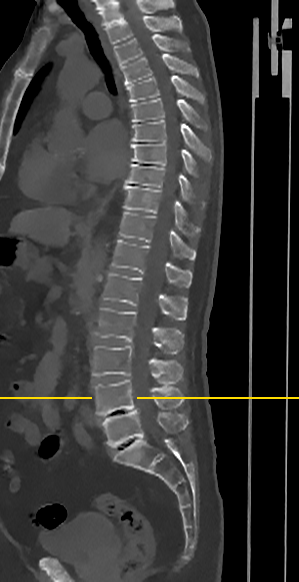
The yellow line on this side view shows where the following axial slice lies.
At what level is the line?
Level: L4.
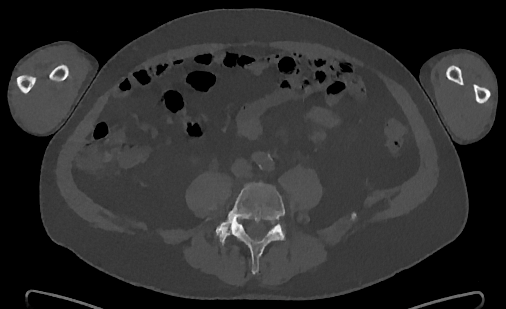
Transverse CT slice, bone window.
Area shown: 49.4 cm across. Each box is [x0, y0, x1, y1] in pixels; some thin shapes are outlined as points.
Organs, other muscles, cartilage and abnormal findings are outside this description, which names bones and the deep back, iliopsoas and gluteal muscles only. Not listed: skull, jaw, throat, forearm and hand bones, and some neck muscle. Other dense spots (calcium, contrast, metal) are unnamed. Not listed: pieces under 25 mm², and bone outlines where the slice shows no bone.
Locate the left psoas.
At [281, 168, 319, 211].
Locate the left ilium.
At [344, 211, 361, 227].
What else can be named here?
Part of L5: [218, 226, 226, 242]
Right deep back muscles: [186, 234, 247, 282]
Right psoas: [191, 172, 231, 214]
L4 vertebra: [230, 183, 284, 221] and outline 233,222 238,223 253,242 261,242 276,226 280,226 284,241 270,242 264,248 258,257 255,273 252,273 249,248 240,239 230,235 222,242
Left deep back muscles: [263, 237, 323, 282]